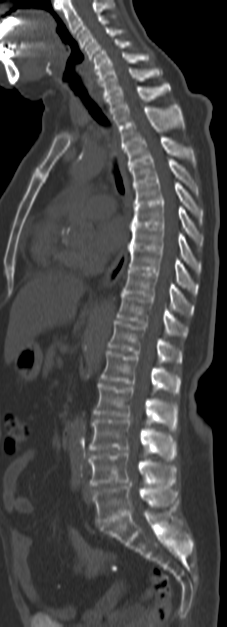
Sagittal CT following the curve of the spine, bone window.
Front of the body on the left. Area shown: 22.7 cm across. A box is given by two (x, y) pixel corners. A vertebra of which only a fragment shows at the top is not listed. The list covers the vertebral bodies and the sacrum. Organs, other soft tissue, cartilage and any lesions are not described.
Vertebral levels from the top down:
C2: (59, 0)-(82, 32) (cut by the top edge)
C3: (77, 30)-(90, 43)
C4: (86, 42)-(97, 53)
C5: (95, 53)-(106, 65)
C6: (97, 63)-(112, 77)
C7: (104, 79)-(118, 92)
T1: (109, 95)-(122, 108)
T2: (114, 111)-(130, 125)
T3: (120, 126)-(138, 143)
T4: (126, 143)-(148, 163)
T5: (129, 162)-(156, 182)
T6: (136, 183)-(160, 203)
T7: (134, 204)-(163, 224)
T8: (133, 225)-(163, 248)
T9: (131, 249)-(160, 269)
T10: (125, 273)-(157, 296)
T11: (119, 297)-(150, 322)
T12: (110, 322)-(142, 350)
L1: (104, 354)-(136, 383)
L2: (95, 387)-(132, 416)
L3: (92, 420)-(128, 449)
L4: (90, 453)-(127, 482)
L5: (94, 486)-(130, 518)
Sacrum and coccyx: (100, 510)-(192, 617)